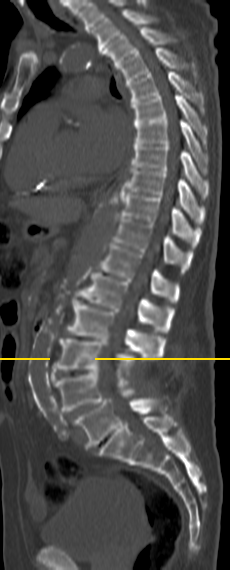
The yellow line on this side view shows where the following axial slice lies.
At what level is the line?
The line crosses the L3 vertebral body.
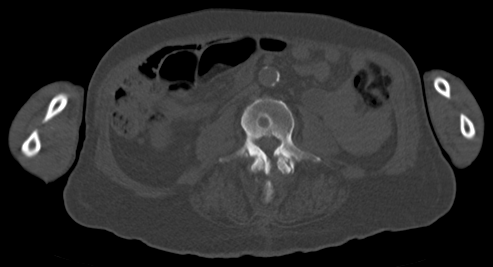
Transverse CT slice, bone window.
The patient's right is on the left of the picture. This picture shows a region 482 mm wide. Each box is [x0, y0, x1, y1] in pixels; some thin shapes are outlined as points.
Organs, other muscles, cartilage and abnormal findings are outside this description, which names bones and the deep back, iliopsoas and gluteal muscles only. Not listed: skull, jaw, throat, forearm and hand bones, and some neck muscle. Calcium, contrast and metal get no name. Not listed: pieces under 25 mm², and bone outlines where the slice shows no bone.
Anatomy:
- Part of L2: [276, 159, 289, 172] and [252, 159, 262, 170] and [267, 182, 272, 198]
- L3 vertebra: [236, 97, 319, 173]
- Left deep back muscles: [278, 167, 340, 221]
- Right deep back muscles: [195, 165, 262, 223]
- Left psoas: [301, 110, 336, 155]
- Right psoas: [196, 108, 234, 161]